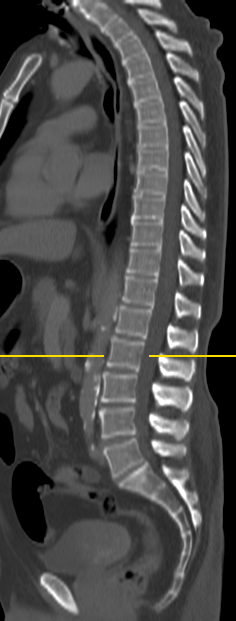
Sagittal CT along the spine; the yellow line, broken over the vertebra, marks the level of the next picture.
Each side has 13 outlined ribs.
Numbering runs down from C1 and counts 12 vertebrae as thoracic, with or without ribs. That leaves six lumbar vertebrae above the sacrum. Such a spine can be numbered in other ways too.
Level: L3.
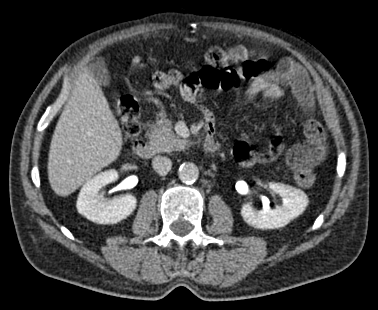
Axial CT, soft-tissue window.
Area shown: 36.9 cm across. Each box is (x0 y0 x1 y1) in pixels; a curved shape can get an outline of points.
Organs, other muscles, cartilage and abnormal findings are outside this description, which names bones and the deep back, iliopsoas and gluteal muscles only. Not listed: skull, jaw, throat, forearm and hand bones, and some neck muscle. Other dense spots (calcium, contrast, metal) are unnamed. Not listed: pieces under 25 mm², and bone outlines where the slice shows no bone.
L3 vertebra: (145 187 222 245). The left 11th rib is at (338 152 344 174). The left 12th rib is at (313 215 323 228). The right 10th rib is at (39 109 47 130). Right 11th rib at (31 166 38 185). Right 12th rib at (60 226 73 239). Left deep back muscles: (190 245 256 284). Right deep back muscles at (110 246 178 281). Left psoas: (208 195 232 233). The right psoas is at (133 192 156 234).